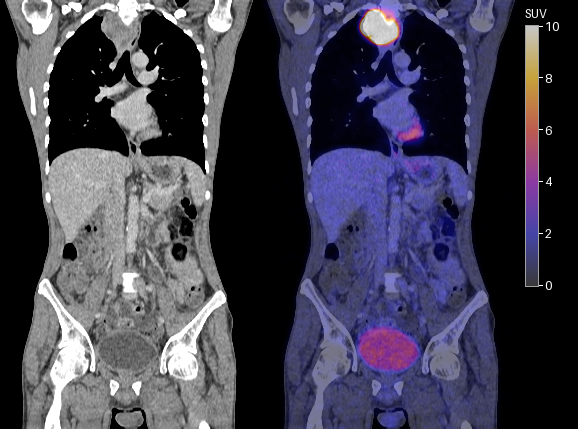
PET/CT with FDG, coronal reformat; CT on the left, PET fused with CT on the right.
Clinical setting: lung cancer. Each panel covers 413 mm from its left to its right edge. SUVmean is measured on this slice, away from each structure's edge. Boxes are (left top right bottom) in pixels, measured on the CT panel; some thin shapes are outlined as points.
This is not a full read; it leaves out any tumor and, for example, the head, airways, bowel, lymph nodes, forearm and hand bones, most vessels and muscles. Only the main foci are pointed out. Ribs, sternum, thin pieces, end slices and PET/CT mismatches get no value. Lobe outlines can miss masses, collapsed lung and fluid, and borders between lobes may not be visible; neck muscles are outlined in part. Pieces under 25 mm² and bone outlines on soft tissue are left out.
The plane lies in the middle of the trunk.
Urinary bladder (98 333 155 370): peak SUV 5.3 in this picture. Liver, (49 148 114 243) and (120 155 131 177), SUVmean 1.8. Left lower lobe (140 103 204 171): SUVmean 0.3, well below the liver. The right lower lobe is at (48 99 127 162), SUVmean 0.3, well below the liver. The right middle lobe is at (62 92 101 106). Left upper lobe, (138 13 203 111), SUVmean 0.3, well below the liver. The right upper lobe is at (48 17 115 102), SUVmean 0.3, well below the liver. Pancreas, (144 182 172 207) and (106 206 112 220), SUVmean 1.6, similar to the liver. Spleen (174 155 204 205): SUVmean 1.7, similar to the liver. The stomach is at (138 155 180 184), SUVmean 2.1, above the liver. Myocardium, (142 122 159 138), peak SUV 5.4 in this picture. Left atrium (114 96 150 130): SUVmean 1.7, similar to the liver. Aorta (125 195 138 256) and (132 54 148 66): SUVmean 1.6, similar to the liver. Left iliac artery: (146 285 151 291) and (159 317 162 321). The right iliac artery is at (106 288 111 293) and (95 313 99 317). The left iliac vein is at (131 279 145 297) and (158 320 164 332). The right common iliac vein is at (112 272 119 287). The right iliac vein is at (96 317 101 323). The inferior vena cava is at (108 150 124 267), SUVmean 1.6, similar to the liver. Portal and splenic vein: (85 180 105 188) and (151 185 174 192) and (143 189 148 201). The pulmonary artery is at (102 84 126 96) and (138 71 152 83), SUVmean 1.9, similar to the liver. Left gluteus medius, (213 313 228 361), SUVmean 1.0. The right gluteus medius is at (24 300 46 370), SUVmean 0.8. The left gluteus minimus is at (200 313 215 366), SUVmean 0.7. Right gluteus minimus (41 302 58 366): SUVmean 0.8. Left iliopsoas, outline 157,285 171,298 177,313 200,309 190,321 174,334 168,334 165,327 165,320 163,319 158,299 and (184 386 198 406), SUVmean 0.9. Right iliopsoas (59 275 105 327) and (62 390 70 402): SUVmean 0.9. Left ilium and acetabulum, outline 217,290 223,292 225,301 213,308 205,318 195,337 195,353 177,353 170,361 167,359 164,363 166,372 160,372 161,356 168,339 183,330 212,299, SUVmean 1.0. The left pubic bone is at (132 380 140 394). Right ilium and acetabulum, outline 43,279 47,279 61,306 87,333 87,338 93,350 94,370 90,370 90,360 88,359 87,361 76,349 62,349 59,347 62,338 59,317 52,303 42,293 38,293 38,285, SUVmean 0.9. Right pubic bone: (109 380 117 394). Left clavicle (174 9 184 18): SUVmean 0.8. The right clavicle is at (68 2 80 10). The left femur is at (168 352 197 379) and (198 420 208 428), SUVmean 0.5. Right femur (45 348 87 428): SUVmean 0.6. The left humerus is at (207 0 230 31), SUVmean 0.7. The right humerus is at (22 0 50 25), SUVmean 0.4. Right scapula (32 13 51 33) and (29 88 34 113) and (62 4 69 12): SUVmean 0.8. The vertebrae (parts of four levels) are at (120 0 133 3) and (118 2 136 16) and (122 19 131 23) and (123 274 133 291). Right ribs at (102 4 117 10) and (81 11 93 23) and (66 32 73 38) and (54 49 59 55) and (47 66 52 72) and (43 82 48 91) and (43 99 48 108) and (45 116 49 126) and (45 135 48 147) and (45 159 48 173) and (45 193 49 201). Left ribs: (138 4 154 8) and (163 13 175 23) and (184 30 191 36) and (196 45 203 51) and (201 62 206 68) and (202 77 206 85) and (203 94 207 104) and (202 116 207 126) and (203 135 206 147) and (205 161 208 171) and (206 191 209 198).
Increased uptake in the chest, near the midline, next to the right upper lobe and the spine covers (96 7 139 48) (peak above SUV 10, the top of the scale).